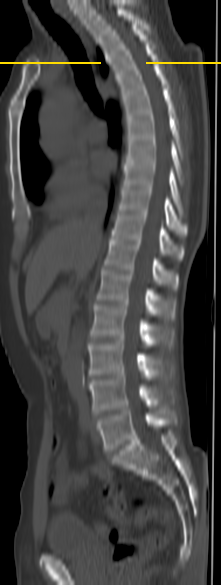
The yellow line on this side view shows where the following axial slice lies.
The slice is at T4.
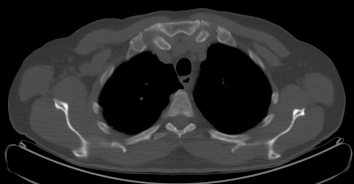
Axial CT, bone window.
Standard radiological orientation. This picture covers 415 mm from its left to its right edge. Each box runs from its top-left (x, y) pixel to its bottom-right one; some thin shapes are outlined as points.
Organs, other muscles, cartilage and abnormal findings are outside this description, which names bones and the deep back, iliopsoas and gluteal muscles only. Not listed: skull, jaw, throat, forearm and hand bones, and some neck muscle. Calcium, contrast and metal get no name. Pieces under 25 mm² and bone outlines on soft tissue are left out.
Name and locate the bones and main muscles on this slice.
[{"structure": "T4 vertebra", "location": "(167, 92) to (192, 117) and (168, 127) to (194, 136)"}, {"structure": "part of T5", "location": "(166, 123) to (177, 130) and (154, 133) to (163, 138) and (182, 124) to (194, 130)"}, {"structure": "left 1st rib", "location": "(217, 28) to (235, 46)"}, {"structure": "left 2nd rib", "location": "(249, 51) to (264, 68)"}, {"structure": "left 3rd rib", "location": "(272, 92) to (278, 104)"}, {"structure": "left 4th rib", "location": "(263, 114) to (274, 126)"}, {"structure": "left 5th rib", "location": "(207, 130) to (250, 144)"}, {"structure": "right 1st rib", "location": "(126, 40) to (143, 58)"}, {"structure": "right 2nd rib", "location": "(100, 67) to (112, 84)"}, {"structure": "right 3rd rib", "location": "(92, 102) to (98, 113)"}, {"structure": "right 4th rib", "location": "(98, 122) to (109, 133)"}, {"structure": "right 5th rib", "location": "outline (159, 123) (161, 123) (159, 127) (148, 138) (127, 145) (123, 144) (125, 140) (137, 136) and (163, 114) to (166, 119)"}, {"structure": "sternum", "location": "(157, 20) to (202, 37)"}, {"structure": "left clavicle", "location": "(195, 29) to (209, 41)"}, {"structure": "right clavicle", "location": "(152, 35) to (169, 49)"}, {"structure": "left scapula", "location": "outline (295, 108) (303, 108) (304, 114) (293, 122) (280, 139) (279, 156) (275, 164) (272, 164) (266, 146) (246, 144) (232, 150) (240, 140) (268, 139) (284, 130)"}, {"structure": "right scapula", "location": "outline (54, 99) (67, 103) (69, 120) (79, 132) (90, 137) (117, 140) (125, 150) (117, 146) (108, 148) (103, 144) (93, 143) (87, 154) (79, 159) (73, 152) (75, 136) (64, 114) (56, 108)"}, {"structure": "left deep back muscles", "location": "(184, 132) to (209, 151)"}, {"structure": "right deep back muscles", "location": "(152, 133) to (175, 151)"}]